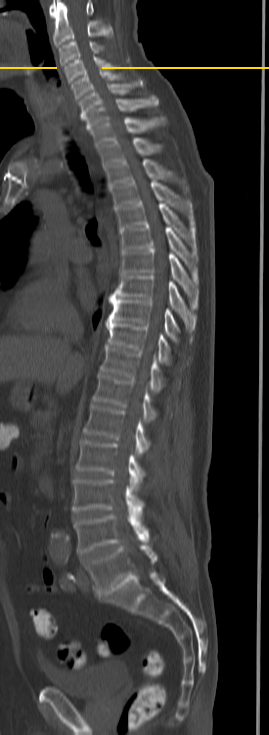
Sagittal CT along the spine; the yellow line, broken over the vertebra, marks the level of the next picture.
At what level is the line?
The slice is at C4.
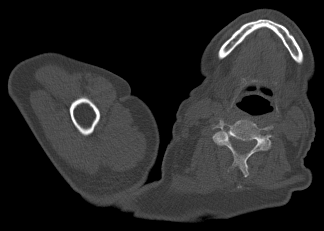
Transverse CT slice, bone window.
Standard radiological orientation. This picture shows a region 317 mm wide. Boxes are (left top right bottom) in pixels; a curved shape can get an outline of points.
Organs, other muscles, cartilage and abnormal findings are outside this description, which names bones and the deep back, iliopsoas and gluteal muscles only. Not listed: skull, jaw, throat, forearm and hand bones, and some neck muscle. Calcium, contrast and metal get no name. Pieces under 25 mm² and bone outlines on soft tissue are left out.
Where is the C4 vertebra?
Outline 219,120 227,125 246,120 258,128 272,126 260,131 261,135 271,135 269,148 255,151 246,158 246,176 238,167 229,170 235,159 233,152 225,144 213,140 213,135 221,129 212,128 212,125 217,125.
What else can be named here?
Right humerus: (70 96 99 136)